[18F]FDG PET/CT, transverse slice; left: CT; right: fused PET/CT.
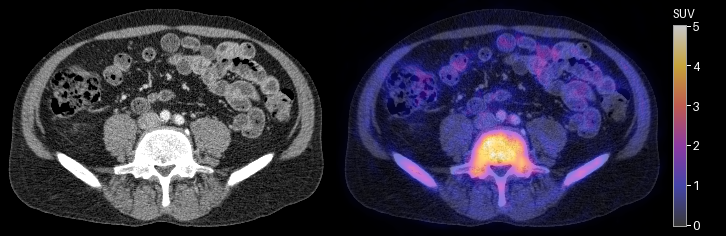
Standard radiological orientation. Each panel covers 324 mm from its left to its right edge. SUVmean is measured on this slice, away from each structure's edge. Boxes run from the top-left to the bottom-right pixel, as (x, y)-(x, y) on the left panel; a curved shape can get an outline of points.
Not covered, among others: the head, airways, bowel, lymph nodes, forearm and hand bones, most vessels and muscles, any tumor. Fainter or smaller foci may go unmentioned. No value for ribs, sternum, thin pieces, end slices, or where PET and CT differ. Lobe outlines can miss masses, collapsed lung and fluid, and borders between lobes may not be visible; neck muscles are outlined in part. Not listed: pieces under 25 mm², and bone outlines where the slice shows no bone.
Lower abdomen, at the iliac crests.
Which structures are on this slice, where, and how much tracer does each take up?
Structures:
Left common iliac artery: (173, 114)-(183, 124)
Right common iliac artery: (160, 111)-(169, 120)
Inferior vena cava: (140, 112)-(157, 127)
Left deep back muscles: (172, 182)-(225, 217); SUVmean 0.8
Right deep back muscles: (106, 180)-(160, 217); SUVmean 0.8
Left psoas: (192, 118)-(228, 157); SUVmean 0.7
Right psoas: (104, 115)-(136, 156); SUVmean 0.8
Left ilium: outline (267, 154) (271, 154) (271, 159) (263, 167) (240, 181) (229, 184) (230, 175) (233, 172) (239, 171)
Right ilium: outline (58, 154) (66, 155) (91, 172) (99, 185) (90, 185) (64, 167); SUVmean 2.1
Vertebra: outline (153, 131) (179, 132) (188, 140) (192, 161) (212, 169) (211, 173) (195, 171) (192, 176) (173, 173) (168, 180) (168, 204) (165, 205) (163, 185) (157, 174) (137, 177) (132, 173) (115, 173) (118, 166) (135, 161) (138, 145); SUVmean 3.9